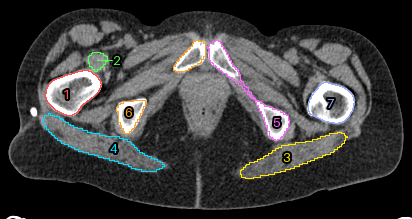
CT, axial slice, soft-tissue window.
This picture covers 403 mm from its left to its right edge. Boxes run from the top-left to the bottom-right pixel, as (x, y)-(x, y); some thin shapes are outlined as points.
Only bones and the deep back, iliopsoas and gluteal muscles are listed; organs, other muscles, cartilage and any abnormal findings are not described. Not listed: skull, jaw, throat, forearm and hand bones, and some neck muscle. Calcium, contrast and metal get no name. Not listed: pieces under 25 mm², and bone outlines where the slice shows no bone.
The slice passes through the pelvis.
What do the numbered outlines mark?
1: right femur
2: right iliopsoas
3: left gluteus maximus
4: right gluteus maximus
5: left ischium and pubic bone
6: right hip bone
7: left femur
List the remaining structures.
Left iliopsoas: (311, 75)-(321, 84)